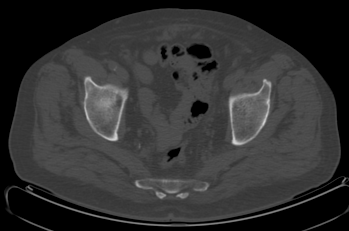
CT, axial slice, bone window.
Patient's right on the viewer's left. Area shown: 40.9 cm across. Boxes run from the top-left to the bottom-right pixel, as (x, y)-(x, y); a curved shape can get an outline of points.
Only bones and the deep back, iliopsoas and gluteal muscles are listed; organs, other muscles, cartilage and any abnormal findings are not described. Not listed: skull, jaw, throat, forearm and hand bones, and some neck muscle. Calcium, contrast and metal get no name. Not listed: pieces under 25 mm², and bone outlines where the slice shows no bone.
Pelvis.
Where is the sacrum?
At (135, 179)-(191, 198) and (193, 182)-(208, 190).
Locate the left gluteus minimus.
Outline (283, 79) (289, 80) (291, 84) (288, 109) (272, 132) (258, 141) (276, 106) (278, 86).
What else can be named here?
Left iliopsoas: (235, 59)-(283, 91)
Right iliopsoas: (73, 56)-(117, 84)
Right gluteus medius: (35, 78)-(71, 145)
Right ilium and acetabulum: (83, 76)-(126, 141)
Left gluteus maximus: (208, 146)-(317, 200)
Left ilium and acetabulum: (229, 79)-(271, 145)
Left gluteus medius: (255, 83)-(317, 155)
Right gluteus minimus: outline (63, 77) (68, 80) (74, 100) (92, 134) (81, 132) (64, 107) (60, 93) (60, 81)
Right gluteus maximus: (34, 140)-(134, 198)